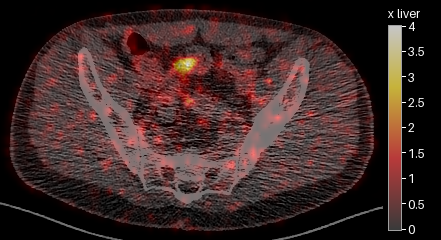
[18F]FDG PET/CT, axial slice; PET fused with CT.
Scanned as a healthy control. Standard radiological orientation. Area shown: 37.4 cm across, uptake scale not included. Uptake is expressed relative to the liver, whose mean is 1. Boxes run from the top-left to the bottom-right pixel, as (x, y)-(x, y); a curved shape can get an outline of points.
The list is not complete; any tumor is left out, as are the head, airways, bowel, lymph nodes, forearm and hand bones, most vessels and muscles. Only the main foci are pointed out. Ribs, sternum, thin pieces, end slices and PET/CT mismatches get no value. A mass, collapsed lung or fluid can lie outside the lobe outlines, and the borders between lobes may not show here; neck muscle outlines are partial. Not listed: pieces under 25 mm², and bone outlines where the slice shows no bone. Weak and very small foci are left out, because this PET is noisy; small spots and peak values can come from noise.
Pelvis.
| Structure | Location | Uptake |
|---|---|---|
| left external iliac artery | (248, 68)-(256, 79) | - |
| right external iliac artery | (136, 63)-(144, 73) | - |
| left external iliac vein | (236, 75)-(252, 94) | - |
| right external iliac vein | (139, 72)-(153, 87) | - |
| left deep back muscles | (205, 197)-(216, 205) | - |
| right deep back muscles | (160, 192)-(175, 201) | - |
| left gluteus maximus | outline (351, 128) (352, 147) (346, 161) (339, 167) (310, 181) (271, 191) (249, 204) (234, 204) (233, 194) (240, 186) (274, 166) (295, 162) (318, 151) | mean uptake 0.2 times the liver's |
| right gluteus maximus | outline (36, 129) (72, 143) (120, 171) (129, 172) (138, 182) (144, 198) (141, 202) (131, 201) (110, 188) (77, 178) (49, 164) (37, 148) | mean uptake 0.2 times the liver's |
| left gluteus medius | (279, 57)-(352, 154) | mean uptake 0.3 times the liver's |
| right gluteus medius | outline (49, 51) (58, 52) (59, 84) (65, 99) (99, 138) (110, 145) (110, 153) (94, 150) (78, 139) (34, 127) (37, 74) | mean uptake 0.3 times the liver's |
| left gluteus minimus | (293, 57)-(327, 124) | mean uptake 0.3 times the liver's |
| right gluteus minimus | outline (63, 46) (72, 48) (76, 81) (98, 117) (98, 127) (80, 113) (66, 93) (60, 70) | mean uptake 0.2 times the liver's |
| left iliopsoas | (250, 40)-(304, 104) | mean uptake 0.4 times the liver's |
| right iliopsoas | (84, 34)-(138, 105) | mean uptake 0.3 times the liver's |
| left ilium | outline (297, 58) (306, 58) (309, 62) (304, 96) (278, 136) (262, 149) (253, 167) (239, 178) (237, 168) (243, 140) (250, 133) (257, 112) (287, 81) | mean uptake 0.4 times the liver's |
| right ilium | outline (82, 48) (92, 55) (101, 84) (127, 111) (135, 125) (139, 148) (136, 171) (126, 165) (99, 114) (80, 87) (77, 55) | mean uptake 0.4 times the liver's |
| sacrum | (139, 131)-(238, 202) | mean uptake 0.3 times the liver's |
Further areas of uptake in the abdomen or pelvis: (174, 58)-(195, 74); peak over 4 x liver, where the scale ends.